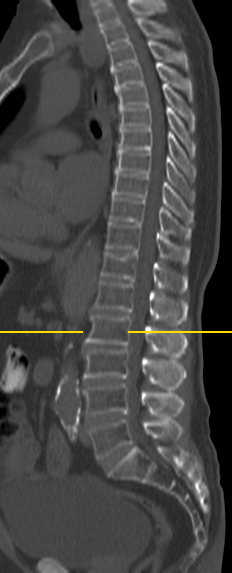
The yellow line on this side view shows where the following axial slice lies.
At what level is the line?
The slice is at L2.
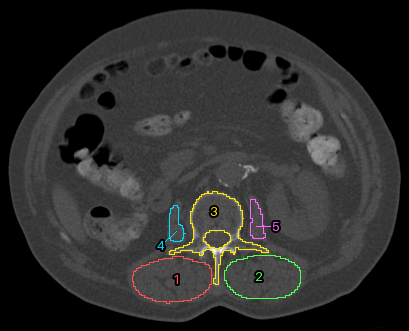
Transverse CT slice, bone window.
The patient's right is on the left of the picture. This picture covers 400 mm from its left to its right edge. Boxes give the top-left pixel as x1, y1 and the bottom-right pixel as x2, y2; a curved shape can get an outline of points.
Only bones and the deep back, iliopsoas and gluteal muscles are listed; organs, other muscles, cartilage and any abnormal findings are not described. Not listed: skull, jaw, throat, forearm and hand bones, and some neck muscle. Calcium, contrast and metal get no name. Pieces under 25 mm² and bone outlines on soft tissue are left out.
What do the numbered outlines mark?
1: right paraspinal muscles
2: left paraspinal muscles
3: L2
4: right psoas muscle
5: left psoas muscle
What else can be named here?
Right rib 11: x1=62 y1=233 x2=68 y2=240